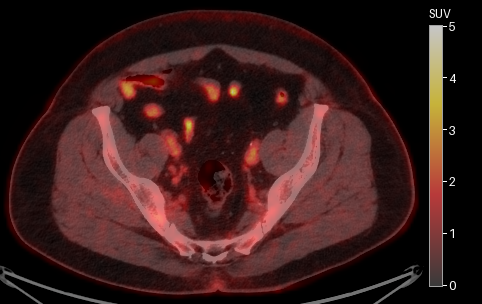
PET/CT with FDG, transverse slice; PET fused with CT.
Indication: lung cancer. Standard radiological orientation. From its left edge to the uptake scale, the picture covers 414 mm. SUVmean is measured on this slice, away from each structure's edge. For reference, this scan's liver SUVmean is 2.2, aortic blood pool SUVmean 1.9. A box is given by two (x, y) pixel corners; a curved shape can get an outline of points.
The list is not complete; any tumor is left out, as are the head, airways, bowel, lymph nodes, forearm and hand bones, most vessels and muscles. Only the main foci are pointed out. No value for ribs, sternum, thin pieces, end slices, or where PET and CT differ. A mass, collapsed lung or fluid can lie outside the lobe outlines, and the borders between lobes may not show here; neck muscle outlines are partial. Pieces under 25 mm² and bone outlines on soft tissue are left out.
Pelvic level.
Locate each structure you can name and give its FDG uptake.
| Structure | Location | Uptake |
|---|---|---|
| left external iliac artery | (250, 140)-(258, 148) | - |
| right external iliac artery | (166, 133)-(175, 143) | - |
| left external iliac vein | (245, 148)-(258, 164) | - |
| right iliac vein | (169, 142)-(180, 156) | - |
| left gluteus maximus | outline (364, 195) (372, 200) (373, 215) (360, 229) (271, 268) (259, 271) (252, 268) (252, 257) (266, 245) | SUVmean 0.6 |
| right gluteus maximus | outline (58, 194) (118, 228) (166, 245) (177, 261) (177, 269) (166, 272) (125, 261) (77, 240) (58, 218) | SUVmean 0.6 |
| left gluteus medius | outline (347, 119) (355, 120) (367, 139) (366, 188) (347, 203) (293, 221) (293, 213) (340, 162) | SUVmean 0.7 |
| right gluteus medius | outline (72, 125) (80, 128) (78, 150) (85, 170) (94, 181) (137, 212) (139, 219) (136, 222) (120, 221) (59, 192) (56, 184) (59, 144) (63, 132) | SUVmean 0.7 |
| left gluteus minimus | (304, 114)-(343, 190) | SUVmean 0.6 |
| right gluteus minimus | outline (88, 120) (97, 129) (100, 158) (123, 187) (126, 196) (90, 171) (81, 148) (83, 126) | SUVmean 0.7 |
| left iliopsoas | (258, 106)-(314, 173) | SUVmean 0.7 |
| right iliopsoas | (112, 121)-(166, 177) | SUVmean 0.7 |
| left ilium | outline (315, 104) (327, 107) (321, 120) (318, 163) (291, 204) (264, 233) (262, 223) (267, 213) (269, 191) (303, 154) | SUVmean 1.1 |
| right ilium | outline (102, 106) (109, 108) (108, 122) (122, 163) (136, 176) (154, 183) (162, 196) (168, 222) (166, 235) (160, 234) (149, 223) (129, 190) (106, 165) (102, 131) (92, 113) | SUVmean 1.2 |
| sacrum | outline (258, 223) (261, 237) (248, 253) (236, 251) (231, 243) (225, 256) (214, 262) (203, 257) (198, 244) (191, 244) (194, 251) (189, 256) (181, 254) (168, 239) (172, 224) (182, 236) (193, 242) (213, 242) (239, 237) | SUVmean 1.2 |